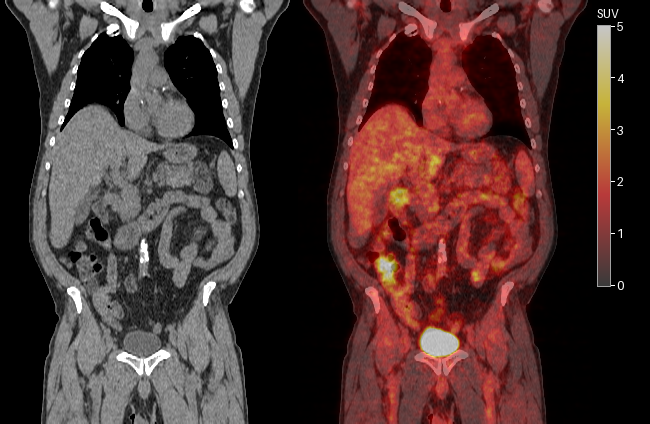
18F-FDG PET/CT, coronal slice; CT on the left, PET fused with CT on the right.
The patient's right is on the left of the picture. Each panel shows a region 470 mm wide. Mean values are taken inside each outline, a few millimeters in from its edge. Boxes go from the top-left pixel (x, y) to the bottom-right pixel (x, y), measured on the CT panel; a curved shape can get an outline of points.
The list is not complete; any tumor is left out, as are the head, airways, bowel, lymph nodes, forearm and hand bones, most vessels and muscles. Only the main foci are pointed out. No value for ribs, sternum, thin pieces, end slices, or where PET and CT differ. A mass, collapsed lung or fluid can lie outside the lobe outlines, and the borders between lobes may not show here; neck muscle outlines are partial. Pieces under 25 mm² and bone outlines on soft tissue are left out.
The plane lies in the middle of the trunk.
The urinary bladder is at (123, 330) to (160, 355), peak above SUV 5, the top of the scale. Gallbladder (74, 195) to (92, 222): SUVmean 1.2, below the liver. Liver, (48, 105) to (167, 247), SUVmean 2.1. Left lower lobe at (187, 128) to (231, 145). Right lower lobe: (60, 109) to (78, 128). Right middle lobe, (69, 86) to (128, 125), SUVmean 0.5, well below the liver. The left upper lobe is at (165, 36) to (225, 130), SUVmean 0.5, well below the liver. The right upper lobe is at (75, 34) to (131, 87), SUVmean 0.5, well below the liver. Pancreas, (159, 165) to (193, 187) and (114, 191) to (139, 220), SUVmean 1.6, below the liver. Spleen, (217, 150) to (236, 196), SUVmean 1.7, below the liver. Stomach, (163, 143) to (196, 162), SUVmean 1.6, below the liver. Left thyroid lobe (149, 4) to (161, 23): SUVmean 1.0, below the liver. Right thyroid lobe at (137, 8) to (148, 23). Myocardium, outline (175, 98) (186, 101) (194, 114) (193, 125) (186, 134) (179, 138) (164, 138) (156, 132) (156, 126) (167, 133) (174, 133) (184, 128) (187, 123) (187, 113) (184, 109) (179, 104) (171, 102) (171, 99), SUVmean 1.0, below the liver. The left atrium is at (154, 103) to (167, 123). Right atrium, (123, 94) to (148, 132), SUVmean 1.6, below the liver. The left ventricle is at (156, 103) to (186, 132), SUVmean 1.9, similar to the liver. Aorta, (133, 47) to (158, 104) and (138, 238) to (148, 271), SUVmean 1.6, below the liver. The left external iliac or femoral artery is at (167, 323) to (174, 333). The right external iliac or femoral artery is at (104, 326) to (109, 335). The right common iliac artery is at (138, 274) to (141, 277). The left external iliac or femoral vein is at (168, 332) to (175, 344). Right external iliac or femoral vein at (106, 334) to (112, 350). The portal and splenic vein is at outline (112, 165) (114, 167) (116, 165) (120, 177) (128, 184) (134, 186) (136, 190) (124, 190) (107, 179) (106, 174) (112, 172) and (159, 180) to (164, 185), SUVmean 1.8, similar to the liver. Pulmonary artery (148, 68) to (166, 85): SUVmean 1.7, below the liver. The right gluteus minimus is at (70, 304) to (72, 310). Left iliopsoas, (176, 289) to (208, 370), SUVmean 1.3. Right iliopsoas (77, 306) to (103, 374): SUVmean 1.4. Left pubic bone, (144, 349) to (170, 374), SUVmean 1.4. Left ilium (203, 280) to (214, 305): SUVmean 1.5. The right pubic bone is at (116, 351) to (142, 374), SUVmean 1.5. Right ilium (67, 285) to (80, 312): SUVmean 1.8. Left clavicle (178, 4) to (199, 20) and (161, 23) to (174, 40): SUVmean 0.7. The right clavicle is at outline (101, 2) (112, 6) (120, 11) (124, 17) (137, 23) (133, 37) (129, 37) (120, 18) (102, 10), SUVmean 0.7. The left humerus is at (240, 0) to (253, 10). Right humerus: (49, 0) to (55, 7). The right ribs are at (107, 23) to (117, 35) and (91, 34) to (97, 40) and (77, 51) to (83, 57) and (72, 66) to (76, 72) and (70, 83) to (74, 89) and (65, 99) to (69, 106) and (59, 116) to (62, 123) and (49, 137) to (53, 143) and (46, 161) to (48, 168). Left ribs at (194, 32) to (202, 38) and (210, 49) to (214, 57) and (217, 64) to (220, 72) and (220, 83) to (223, 89) and (222, 99) to (226, 108) and (227, 118) to (231, 127) and (232, 139) to (236, 147) and (237, 163) to (240, 170) and (240, 189) to (243, 196).
There is also increased uptake at (81, 259) to (96, 279) (peak above SUV 5, the top of the scale), outside the named organs. Uptake is also increased at (99, 189) to (103, 192) and (98, 199) to (101, 200) (highest among them: peak SUV 4.4 in this picture).